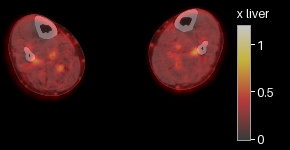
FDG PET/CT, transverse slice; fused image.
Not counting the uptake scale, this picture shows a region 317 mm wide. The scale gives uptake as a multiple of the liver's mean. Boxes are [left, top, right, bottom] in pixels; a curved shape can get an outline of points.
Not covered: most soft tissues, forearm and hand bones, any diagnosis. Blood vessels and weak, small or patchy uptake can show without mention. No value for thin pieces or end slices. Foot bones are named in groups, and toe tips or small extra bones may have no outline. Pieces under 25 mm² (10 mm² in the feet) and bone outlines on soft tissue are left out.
The slice passes through the lower legs.
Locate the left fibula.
At [197, 41, 207, 54].
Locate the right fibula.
At [24, 47, 34, 61].
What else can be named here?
Left tibia: [175, 9, 197, 31]; mean uptake 0.1 times the liver's
Right tibia: [34, 16, 56, 39]; mean uptake 0.1 times the liver's